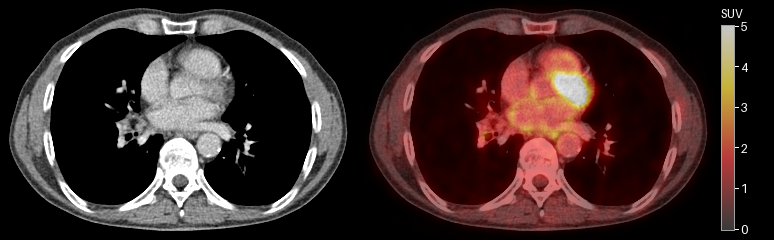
FDG PET/CT, axial slice; left: CT; right: fused PET/CT.
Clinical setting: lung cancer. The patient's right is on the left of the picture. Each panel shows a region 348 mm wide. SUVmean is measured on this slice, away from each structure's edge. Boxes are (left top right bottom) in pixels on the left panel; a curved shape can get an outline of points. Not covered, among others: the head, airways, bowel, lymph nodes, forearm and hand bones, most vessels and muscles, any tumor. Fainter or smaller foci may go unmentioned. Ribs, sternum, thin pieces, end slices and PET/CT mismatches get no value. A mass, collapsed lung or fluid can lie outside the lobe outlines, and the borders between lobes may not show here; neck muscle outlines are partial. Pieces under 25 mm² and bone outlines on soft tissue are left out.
Thoracic level.
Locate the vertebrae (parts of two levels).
At (161 138 198 191) and (164 180 174 189) and (168 190 192 205).
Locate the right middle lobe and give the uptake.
At (52 30 183 121); SUVmean 0.4.
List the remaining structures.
Left ribs: (283 50 305 75) and (312 104 320 132) and (303 149 314 178) and outline 200,171 211,189 228,202 229,206 222,206 208,198 197,181 197,175 and (264 190 296 212)
Left lower lobe: (204 93 311 205); SUVmean 0.4
Left deep back muscles: (186 196 225 220); SUVmean 0.9
Sternum: (163 20 195 33)
Aorta: (170 73 197 97) and (197 133 220 157); SUVmean 1.7
Right lower lobe: (50 115 162 205); SUVmean 0.5
Right atrium: (138 58 166 100); SUVmean 1.6
Left atrium: (150 96 214 129); SUVmean 2.0
Right ventricle: (178 47 220 77); SUVmean 2.2
Left upper lobe: (198 32 303 123); SUVmean 0.3
Right upper lobe: (161 36 174 38)
Right deep back muscles: (140 196 176 218); SUVmean 0.8
Right ribs: (61 42 80 61) and (44 85 52 111) and (44 133 54 164) and outline 158,169 162,172 163,179 148,201 133,208 121,209 153,182 and (61 182 92 212)
Myocardium: (203 78 222 94); peak above SUV 5, the top of the scale